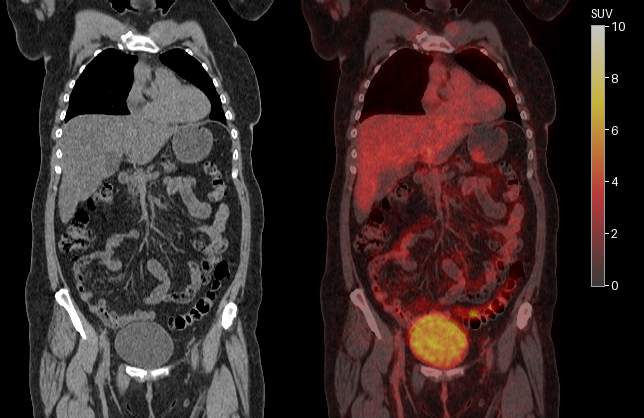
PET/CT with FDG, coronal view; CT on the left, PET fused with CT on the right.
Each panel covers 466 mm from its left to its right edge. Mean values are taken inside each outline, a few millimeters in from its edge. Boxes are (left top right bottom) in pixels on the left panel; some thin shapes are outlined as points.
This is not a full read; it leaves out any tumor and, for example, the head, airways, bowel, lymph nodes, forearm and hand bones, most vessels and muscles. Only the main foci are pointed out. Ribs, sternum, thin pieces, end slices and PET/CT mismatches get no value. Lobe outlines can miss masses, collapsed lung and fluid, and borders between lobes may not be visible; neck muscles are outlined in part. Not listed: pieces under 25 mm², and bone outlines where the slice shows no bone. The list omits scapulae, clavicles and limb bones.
The plane lies in the middle of the trunk.
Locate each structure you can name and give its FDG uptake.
Liver, (58 114 178 222), SUVmean about 2.8. Right middle lobe (65 88 129 119): SUVmean about 0.5, well below the liver. Left upper lobe, outline 170,51 185,52 202,67 219,97 223,121 210,117 212,103 195,83 185,80 172,68 164,65 160,56, SUVmean about 0.5, well below the liver. The right upper lobe is at (74 51 136 91), SUVmean about 0.6, well below the liver. The pancreas is at (128 171 148 196) and (158 159 176 171), SUVmean about 1.5, below the liver. The stomach is at (172 124 211 162), SUVmean about 1.1, well below the liver. Myocardium outline 186,84 201,90 209,99 209,104 211,105 206,115 197,121 177,121 168,108 168,99 172,92 179,86 185,86: SUVmean about 2.1, below the liver. The right atrium is at (126 84 146 117), SUVmean about 2.3, below the liver. Left ventricle (177 90 205 117): SUVmean about 2.2, below the liver. Right ventricle, (147 75 180 123), SUVmean about 2.6, similar to the liver. Aorta, (133 64 148 81), SUVmean about 2.2, below the liver. Left iliac or femoral artery at (191 349 196 366). The right iliac or femoral artery is at (100 330 105 353) and (97 364 102 378). Right iliac or femoral vein, (102 341 109 372), SUVmean about 1.8, below the liver. Portal and splenic vein at (138 171 158 183) and (125 150 127 153). Pulmonary artery: (156 69 169 74). Right gluteus medius at (51 317 61 342). Right gluteus minimus (61 307 73 340): SUVmean about 0.9. The left iliopsoas is at (204 317 221 363), SUVmean about 0.8. Right iliopsoas, (77 311 99 370), SUVmean about 0.9. The left hip bone is at (222 302 236 327) and (152 369 166 374), SUVmean about 1.4. Right hip bone, outline 61,289 66,289 69,301 80,322 82,335 73,325 67,309 56,301 55,294 and (126 367 144 376), SUVmean about 1.2. Sternum: (123 32 157 51). Right ribs: (95 51 100 55) and (79 66 84 72) and (69 81 74 87) and (64 96 68 100) and (61 111 64 119) and (56 129 61 136) and (57 150 60 156) and (55 167 60 173). Left ribs: (185 51 190 55) and (202 64 206 70) and (212 79 216 85) and (220 96 223 102) and (226 111 230 119) and (231 129 236 138) and (233 150 237 158) and (232 169 237 177).
Further areas of uptake in the abdomen or pelvis: (114 313 171 365) and (173 309 182 318); brightest of these: peak SUV 7.1 in this picture.